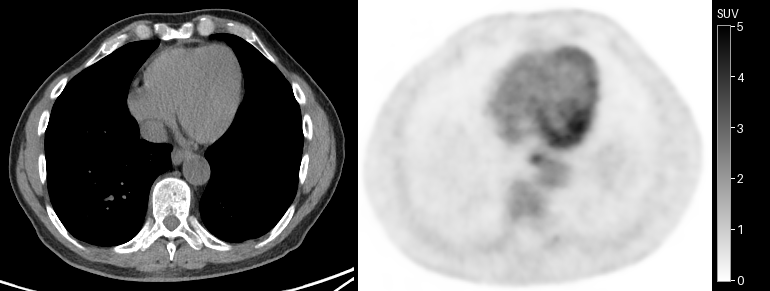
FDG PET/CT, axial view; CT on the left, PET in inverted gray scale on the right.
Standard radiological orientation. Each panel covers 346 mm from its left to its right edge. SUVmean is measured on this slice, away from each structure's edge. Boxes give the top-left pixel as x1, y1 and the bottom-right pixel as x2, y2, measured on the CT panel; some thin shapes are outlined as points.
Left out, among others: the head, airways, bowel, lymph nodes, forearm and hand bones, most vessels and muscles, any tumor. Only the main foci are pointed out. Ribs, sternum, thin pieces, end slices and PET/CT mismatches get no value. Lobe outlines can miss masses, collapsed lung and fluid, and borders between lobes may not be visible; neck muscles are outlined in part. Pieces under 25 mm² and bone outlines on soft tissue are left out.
Chest.
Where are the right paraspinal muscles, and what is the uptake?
At x1=128 y1=242 x2=167 y2=266; mean SUV 0.9.
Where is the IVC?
At x1=140 y1=126 x2=166 y2=141.
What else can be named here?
Middle lobe of the right lung: x1=54 y1=41 x2=157 y2=108; mean SUV 0.4
Heart muscle: outline 215,44 227,46 237,56 243,73 242,98 227,132 214,142 202,143 181,127 176,110 192,64 208,46; mean SUV 2.6
Lower lobe of the right lung: x1=44 y1=101 x2=171 y2=245; mean SUV 0.6
Left ventricle: x1=187 y1=51 x2=235 y2=134; mean SUV 2.5
Right ribs: x1=86 y1=47 x2=107 y2=66 and x1=50 y1=80 x2=64 y2=99 and x1=38 y1=113 x2=48 y2=135 and x1=39 y1=157 x2=45 y2=183 and x1=48 y1=209 x2=84 y2=249 and outline 146,226 148,226 148,230 137,249 126,252 114,250 115,247 133,239
Left paraspinal muscles: x1=176 y1=243 x2=226 y2=267; mean SUV 0.8
Right atrium: x1=126 y1=90 x2=173 y2=132; mean SUV 2.0
Vertebrae (parts of two levels): x1=142 y1=179 x2=200 y2=249 and x1=167 y1=242 x2=174 y2=257; mean SUV 1.8
Sternum: x1=160 y1=24 x2=190 y2=38
Left ribs: x1=248 y1=34 x2=274 y2=62 and x1=293 y1=85 x2=305 y2=104 and x1=303 y1=117 x2=311 y2=139 and x1=299 y1=157 x2=307 y2=183 and x1=255 y1=209 x2=292 y2=247 and outline 191,219 205,232 228,245 229,248 218,249 205,244 196,232
Aorta: x1=183 y1=155 x2=210 y2=184; mean SUV 2.1
Right ventricle: x1=143 y1=46 x2=206 y2=112; mean SUV 2.1
Upper lobe of the left lung: outline 220,33 237,36 253,45 283,77 271,78 246,92 243,65 234,48 218,37; mean SUV 0.4
Lower lobe of the left lung: x1=200 y1=78 x2=303 y2=241; mean SUV 0.6